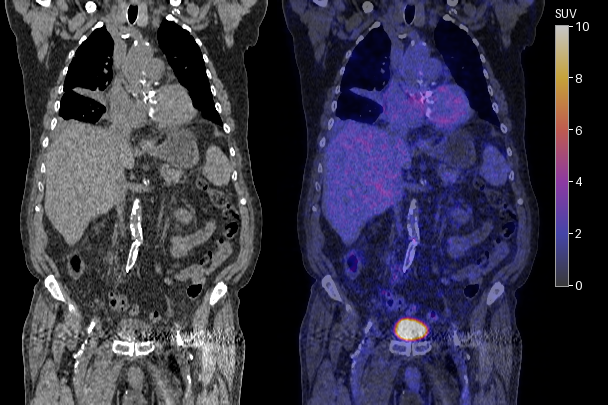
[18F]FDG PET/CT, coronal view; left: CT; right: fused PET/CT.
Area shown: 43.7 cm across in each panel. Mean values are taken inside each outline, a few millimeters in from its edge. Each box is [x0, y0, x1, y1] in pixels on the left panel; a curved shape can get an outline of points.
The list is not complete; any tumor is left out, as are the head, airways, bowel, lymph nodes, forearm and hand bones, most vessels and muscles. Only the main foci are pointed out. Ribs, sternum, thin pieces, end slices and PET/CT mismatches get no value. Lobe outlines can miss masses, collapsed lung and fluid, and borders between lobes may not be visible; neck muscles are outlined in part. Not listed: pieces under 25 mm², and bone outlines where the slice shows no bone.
The plane lies in the middle of the trunk.
| Structure | Location | Uptake |
|---|---|---|
| urinary bladder | [117, 319, 149, 338] | peak over SUV 10, where the scale ends |
| left kidney | [175, 208, 193, 224] | - |
| liver | [43, 122, 133, 243] | SUVmean about 2.2 |
| right middle lobe | [59, 94, 103, 121] | SUVmean about 0.6, well below the liver |
| left upper lobe | [157, 21, 221, 125] | SUVmean about 0.5, well below the liver |
| right upper lobe | [63, 26, 113, 95] | SUVmean about 0.7, well below the liver |
| pancreas | [162, 167, 182, 185] | SUVmean about 1.8, below the liver |
| spleen | [202, 146, 229, 186] | SUVmean about 1.6, below the liver |
| stomach | [145, 129, 197, 168] | SUVmean about 0.9, below the liver |
| left thyroid lobe | [136, 2, 147, 25] | SUVmean about 0.6, well below the liver |
| right thyroid lobe | [121, 0, 126, 21] | - |
| myocardium | outline 166,82 177,82 184,86 196,109 193,119 177,128 159,128 150,121 151,114 161,122 176,122 183,118 188,111 186,101 177,89 156,91 158,86 | SUVmean about 2.1, similar to the liver |
| right atrium | [109, 88, 142, 126] | SUVmean about 2.2, similar to the liver |
| left ventricle | [147, 90, 187, 121] | SUVmean about 2.4, similar to the liver |
| aorta | [123, 43, 150, 95] and [129, 199, 141, 237] | SUVmean about 1.6, below the liver |
| left external iliac or femoral artery | [174, 322, 182, 344] | - |
| right iliac artery | [126, 242, 138, 271] | - |
| right external iliac or femoral artery | [88, 317, 97, 331] | - |
| right femoral artery | [80, 341, 85, 351] | - |
| left femoral vein | [171, 337, 177, 348] | - |
| right external iliac or femoral vein | [89, 321, 100, 348] | SUVmean about 1.4, below the liver |
| inferior vena cava | [115, 174, 126, 237] and [107, 122, 132, 145] | SUVmean about 1.8, below the liver |
| portal and splenic vein | [162, 172, 165, 175] | - |
| pulmonary artery | [144, 60, 161, 78] | SUVmean about 1.7, below the liver |
| left iliopsoas | [190, 287, 212, 331] | SUVmean about 0.8 |
| right iliopsoas | [65, 296, 81, 350] | SUVmean about 0.8 |
| left pubic bone | [135, 341, 153, 355] | SUVmean about 1.2 |
| left ilium | [210, 281, 226, 303] | SUVmean about 1.0 |
| right ilium | [44, 276, 63, 299] | SUVmean about 1.1 |
| right pubic bone | [112, 339, 132, 355] | SUVmean about 1.4 |
| left clavicle | [170, 0, 179, 5] | - |
| right clavicle | [86, 2, 95, 12] | - |
| right humerus | [35, 0, 49, 6] | - |
| right ribs | [92, 22, 102, 29] and [79, 36, 85, 42] and [68, 51, 72, 57] and [63, 67, 67, 74] and [58, 86, 62, 93] and [54, 101, 58, 110] and [51, 118, 55, 128] and [43, 137, 47, 147] and [42, 163, 44, 171] and [38, 182, 42, 190] and [35, 206, 37, 209] | - |
| left ribs | [166, 15, 177, 21] and [182, 24, 190, 31] and [195, 39, 200, 46] and [203, 54, 207, 61] and [206, 69, 210, 78] and [211, 86, 214, 95] and [215, 103, 220, 111] and [224, 124, 228, 132] and [230, 148, 233, 155] and [232, 171, 235, 179] and [241, 199, 245, 203] | - |